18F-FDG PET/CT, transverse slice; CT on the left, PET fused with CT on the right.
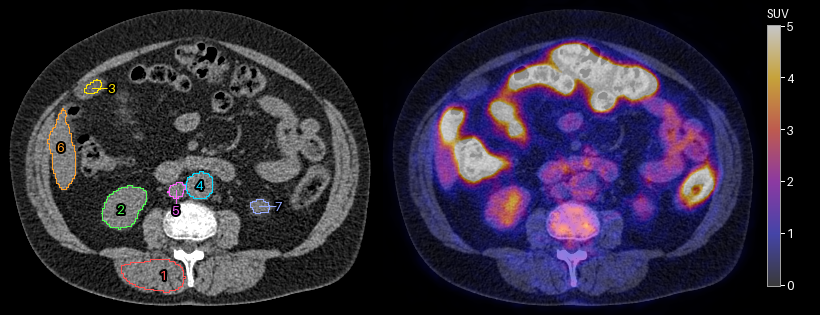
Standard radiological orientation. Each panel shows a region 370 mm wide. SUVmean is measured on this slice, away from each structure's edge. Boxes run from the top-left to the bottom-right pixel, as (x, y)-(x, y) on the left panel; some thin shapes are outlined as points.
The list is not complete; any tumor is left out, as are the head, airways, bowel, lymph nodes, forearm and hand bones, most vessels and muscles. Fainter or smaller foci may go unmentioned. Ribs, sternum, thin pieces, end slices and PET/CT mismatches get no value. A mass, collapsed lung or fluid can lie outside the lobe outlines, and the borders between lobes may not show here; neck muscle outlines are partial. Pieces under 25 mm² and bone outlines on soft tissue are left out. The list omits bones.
The slice passes through the abdomen.
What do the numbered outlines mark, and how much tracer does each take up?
1: right paraspinal muscles, mean SUV 0.7
2: right kidney, mean SUV 2.7
3: gallbladder
4: aorta, mean SUV 1.8
5: IVC
6: liver, mean SUV 1.9
7: left kidney
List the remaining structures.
Left paraspinal muscles: (196, 256)-(258, 292); mean SUV 0.6
Left psoas muscle: (219, 210)-(238, 246); mean SUV 0.8
Right psoas muscle: (143, 210)-(162, 246); mean SUV 0.9
There is also increased uptake at (299, 167)-(330, 202) and (107, 100)-(140, 136) (highest among them: peak above the display maximum of SUV 5), outside the named organs. Uptake is also increased at (125, 44)-(274, 110) and (57, 109)-(121, 181) (highest among them: peak above the display maximum of SUV 5).